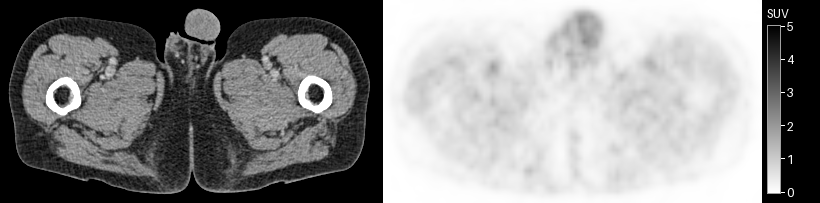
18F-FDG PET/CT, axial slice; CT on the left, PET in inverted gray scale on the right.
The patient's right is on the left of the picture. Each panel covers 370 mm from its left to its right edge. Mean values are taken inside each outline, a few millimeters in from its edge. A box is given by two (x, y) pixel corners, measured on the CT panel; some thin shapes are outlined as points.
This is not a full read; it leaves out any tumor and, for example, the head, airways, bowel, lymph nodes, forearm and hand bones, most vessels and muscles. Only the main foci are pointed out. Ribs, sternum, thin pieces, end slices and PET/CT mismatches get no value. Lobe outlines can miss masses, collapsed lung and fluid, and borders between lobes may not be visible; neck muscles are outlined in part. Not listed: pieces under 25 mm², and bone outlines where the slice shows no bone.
Level of the upper thighs, below the pelvic bones.
| Structure | Location | Uptake |
|---|---|---|
| left gluteus maximus | (254, 126)-(328, 170) | SUVmean about 0.6 |
| right gluteus maximus | (52, 129)-(139, 173) | SUVmean about 0.6 |
| left femur | (298, 75)-(332, 112) | SUVmean about 0.4 |
| right femur | (46, 77)-(80, 115) | SUVmean about 0.6 |